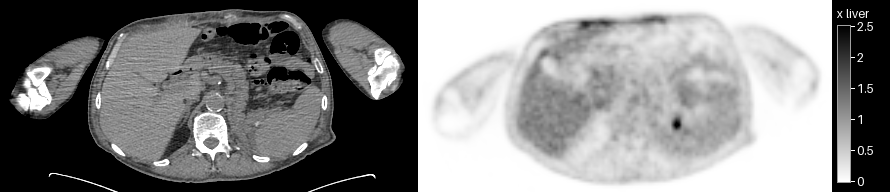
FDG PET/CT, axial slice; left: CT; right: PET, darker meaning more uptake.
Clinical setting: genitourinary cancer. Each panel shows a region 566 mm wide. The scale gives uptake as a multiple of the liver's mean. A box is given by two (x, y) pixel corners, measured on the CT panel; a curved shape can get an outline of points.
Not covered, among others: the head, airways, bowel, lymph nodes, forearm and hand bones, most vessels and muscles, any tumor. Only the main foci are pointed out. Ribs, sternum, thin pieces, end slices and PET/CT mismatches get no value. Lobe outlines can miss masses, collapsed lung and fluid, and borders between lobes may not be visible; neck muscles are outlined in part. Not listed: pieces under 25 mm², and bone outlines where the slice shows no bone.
The slice passes through the abdomen.
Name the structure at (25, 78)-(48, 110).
Right humerus, mean uptake 0.2 times the liver's.
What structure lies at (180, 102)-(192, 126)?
Right adrenal gland.
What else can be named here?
Left ribs: (314, 60)-(322, 72) and (322, 96)-(325, 109) and (294, 143)-(306, 154) and (253, 155)-(268, 161)
Left humerus: (368, 55)-(398, 97); mean uptake 0.2 times the liver's
Liver: (101, 27)-(204, 160); here 1.0 times the whole liver's mean
Pancreas: (211, 62)-(247, 105); mean uptake 0.7 times the liver's
Right deep back muscles: (169, 156)-(209, 174); mean uptake 0.4 times the liver's
Vertebra: (194, 112)-(230, 159) and (193, 150)-(199, 154); mean uptake 0.7 times the liver's
Spleen: (252, 88)-(319, 155); mean uptake 0.8 times the liver's outside the focus
Stomach: (192, 48)-(228, 69); mean uptake 0.5 times the liver's
Left deep back muscles: (217, 151)-(256, 173); mean uptake 0.4 times the liver's
Inferior vena cava: (183, 91)-(198, 103); mean uptake 1.0 times the liver's
Aorta: (205, 94)-(224, 111); mean uptake 0.9 times the liver's
Portal and splenic vein: (165, 80)-(182, 89)
Right ribs: (96, 94)-(100, 107) and (112, 144)-(124, 155) and (154, 160)-(169, 165)
Focal uptake in the spleen, at (256, 120)-(261, 128): peak over 2.5 x liver, where the scale ends.